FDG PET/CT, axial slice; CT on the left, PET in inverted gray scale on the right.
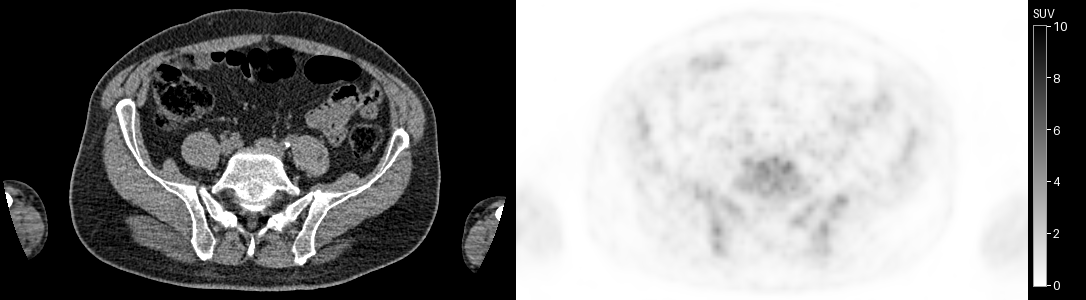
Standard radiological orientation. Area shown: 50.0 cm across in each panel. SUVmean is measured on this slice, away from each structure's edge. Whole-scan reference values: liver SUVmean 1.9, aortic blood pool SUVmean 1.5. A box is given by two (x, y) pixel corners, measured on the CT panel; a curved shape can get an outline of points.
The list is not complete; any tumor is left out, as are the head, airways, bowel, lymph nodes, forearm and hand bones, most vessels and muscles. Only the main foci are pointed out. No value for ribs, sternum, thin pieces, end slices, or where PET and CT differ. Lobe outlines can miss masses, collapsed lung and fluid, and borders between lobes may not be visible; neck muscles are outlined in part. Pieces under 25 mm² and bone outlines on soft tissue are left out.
Pelvic level.
The left iliac artery is at (281, 136)-(294, 147). The right iliac artery is at (229, 132)-(239, 141). Left iliac vein (255, 139)-(285, 158): SUVmean 1.1, below the liver. Right iliac vein: (220, 140)-(234, 156). Left deep back muscles (258, 236)-(290, 265): SUVmean 0.8. The right deep back muscles are at (215, 231)-(245, 262), SUVmean 0.6. Left gluteus maximus at (324, 240)-(351, 258). Right gluteus maximus (124, 214)-(188, 259): SUVmean 0.6. Left gluteus medius outline (403, 152) (407, 152) (410, 159) (410, 173) (396, 201) (350, 232) (324, 242) (320, 238) (320, 229) (329, 214) (377, 185): SUVmean 0.7. Right gluteus medius outline (109, 126) (116, 129) (126, 156) (142, 176) (187, 209) (190, 227) (185, 232) (178, 232) (124, 198) (112, 184) (103, 162) (104, 134): SUVmean 0.8. Left psoas (291, 137)-(327, 173): SUVmean 1.1. Left iliacus, outline (378, 163) (376, 170) (359, 184) (339, 190) (324, 190) (320, 187) (323, 183) (333, 182) (346, 172) (370, 171), SUVmean 0.8. Right psoas, (183, 132)-(217, 167), SUVmean 0.9. Right iliacus (160, 163)-(188, 181): SUVmean 0.8. Left ilium outline (395, 128) (407, 132) (408, 142) (393, 164) (367, 188) (332, 205) (314, 231) (313, 255) (302, 264) (295, 262) (292, 246) (308, 218) (315, 192) (345, 192) (368, 182) (385, 161): SUVmean 2.1. The right ilium is at outline (123, 99) (134, 102) (134, 138) (146, 164) (169, 182) (194, 186) (214, 239) (210, 258) (201, 259) (195, 252) (191, 241) (192, 217) (186, 203) (152, 178) (138, 164) (127, 145) (117, 113) (118, 102), SUVmean 2.2. Sacrum, outline (309, 192) (313, 192) (313, 198) (293, 221) (284, 224) (280, 230) (272, 225) (258, 236) (274, 214) (307, 196) and outline (200, 188) (205, 188) (223, 209) (236, 217) (236, 224) (243, 232) (231, 225) (226, 227) (211, 216) (201, 198) and (240, 203)-(267, 211), SUVmean 2.1. Vertebra, (212, 154)-(297, 201) and (249, 245)-(254, 253), SUVmean 3.2.